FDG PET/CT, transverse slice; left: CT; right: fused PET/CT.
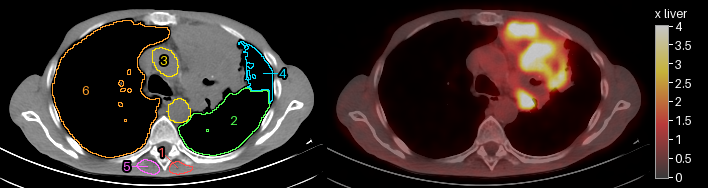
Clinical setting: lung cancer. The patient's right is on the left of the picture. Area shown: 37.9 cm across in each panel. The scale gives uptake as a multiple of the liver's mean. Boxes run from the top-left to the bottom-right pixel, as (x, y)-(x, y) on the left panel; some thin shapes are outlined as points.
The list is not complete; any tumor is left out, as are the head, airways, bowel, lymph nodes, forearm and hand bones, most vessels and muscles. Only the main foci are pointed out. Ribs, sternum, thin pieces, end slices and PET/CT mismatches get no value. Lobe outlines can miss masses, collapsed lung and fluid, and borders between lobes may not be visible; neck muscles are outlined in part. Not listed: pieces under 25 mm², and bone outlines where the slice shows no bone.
Chest.
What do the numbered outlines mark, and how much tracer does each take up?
1: left deep back muscles
2: left lower lobe, mean uptake 0.2 times the liver's
3: aorta, mean uptake 0.8 times the liver's
4: left upper lobe, mean uptake 0.3 times the liver's
5: right deep back muscles, mean uptake 0.5 times the liver's
6: right upper lobe, mean uptake 0.1 times the liver's
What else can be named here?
Pulmonary artery: (188, 78)-(193, 87)
Left scapula: outline (294, 100) (302, 103) (302, 105) (299, 108) (289, 110) (277, 128) (266, 139) (256, 145) (256, 142) (262, 136) (275, 127) (289, 104)
Right scapula: outline (27, 111) (34, 112) (50, 137) (65, 149) (73, 151) (78, 158) (54, 144) (37, 121) (26, 119) (23, 113)
Sternum: (148, 12)-(175, 25)
Vertebrae (parts of two levels): (150, 117)-(178, 143) and (169, 146)-(178, 156) and (150, 147)-(158, 155) and (154, 155)-(171, 168) and (183, 159)-(190, 163); mean uptake 0.6 times the liver's
Right ribs: (81, 25)-(99, 37) and (49, 67)-(54, 82) and (50, 106)-(59, 126) and (68, 138)-(83, 153) and (123, 145)-(151, 161)
Left ribs: (225, 27)-(243, 39) and (265, 54)-(275, 66) and (274, 81)-(280, 98) and (261, 111)-(272, 130) and outline (179, 141) (188, 150) (200, 156) (218, 157) (229, 153) (235, 155) (221, 161) (198, 162) (178, 148)
Increased uptake in the chest, left of the midline covers (175, 19)-(242, 93) (peak above 4 times the liver's mean, the top of the scale). A focus of increased uptake lies in the chest, left of the midline, next to the left lower lobe and the aorta, at (186, 88)-(211, 110); peak above 4 times the liver's mean, the top of the scale.